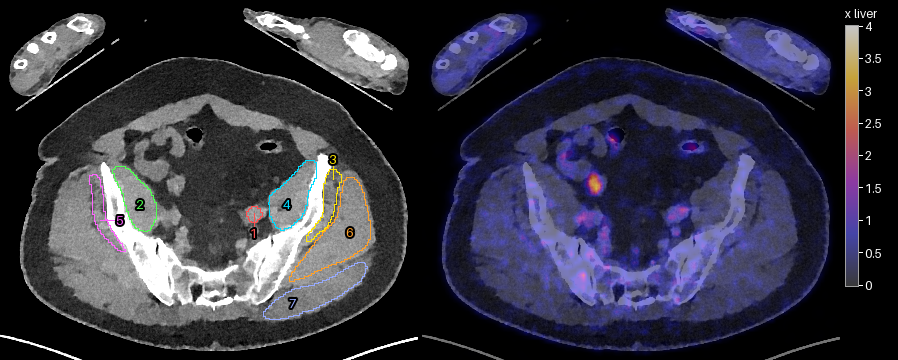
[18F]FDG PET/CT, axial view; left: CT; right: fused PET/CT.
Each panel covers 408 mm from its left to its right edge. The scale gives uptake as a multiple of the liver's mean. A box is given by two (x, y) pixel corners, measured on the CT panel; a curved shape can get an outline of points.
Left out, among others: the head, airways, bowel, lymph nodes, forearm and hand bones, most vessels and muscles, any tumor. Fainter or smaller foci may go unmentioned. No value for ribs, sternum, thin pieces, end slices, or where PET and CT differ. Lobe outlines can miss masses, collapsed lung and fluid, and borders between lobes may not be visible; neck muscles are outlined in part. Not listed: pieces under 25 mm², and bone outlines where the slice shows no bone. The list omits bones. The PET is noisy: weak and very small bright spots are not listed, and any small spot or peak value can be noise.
The slice passes through the pelvis.
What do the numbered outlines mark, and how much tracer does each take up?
1: left iliac vein
2: right iliopsoas muscle, about 0.3 x liver
3: left gluteus minimus, about 0.4 x liver
4: left iliopsoas muscle, about 0.3 x liver
5: right gluteus minimus, about 0.4 x liver
6: left gluteus medius, about 0.4 x liver
7: left gluteus maximus, about 0.3 x liver
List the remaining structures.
Left iliac artery: (261, 208)-(267, 214)
Right iliac artery: (160, 209)-(167, 221)
Right iliac vein: (168, 209)-(180, 224)
Left paraspinal muscles: (223, 305)-(244, 316)
Right paraspinal muscles: (181, 302)-(210, 318); about 0.7 x liver
Right gluteus maximus: (55, 260)-(168, 322); about 0.3 x liver
Right gluteus medius: outline (74, 180) (82, 180) (87, 185) (87, 213) (91, 227) (118, 257) (137, 272) (140, 280) (137, 284) (121, 281) (99, 265) (66, 256) (52, 244) (58, 199) (64, 186); about 0.5 x liver
Further areas of uptake in the abdomen or pelvis: (167, 175)-(178, 192); up to 3.2 x liver.